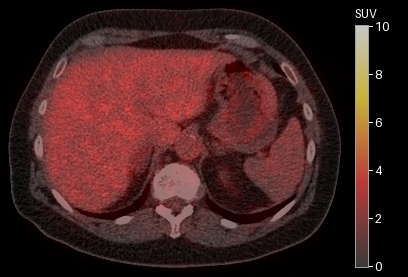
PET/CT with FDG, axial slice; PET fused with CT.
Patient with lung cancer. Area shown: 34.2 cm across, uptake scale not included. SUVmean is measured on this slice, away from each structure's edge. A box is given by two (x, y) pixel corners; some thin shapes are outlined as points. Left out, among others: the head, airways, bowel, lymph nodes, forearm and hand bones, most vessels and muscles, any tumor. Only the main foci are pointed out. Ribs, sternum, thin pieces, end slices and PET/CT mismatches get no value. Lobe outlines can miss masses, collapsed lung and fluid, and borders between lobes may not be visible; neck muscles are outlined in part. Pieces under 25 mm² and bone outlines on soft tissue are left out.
Lower chest and upper abdomen.
| Structure | Location | Uptake |
|---|---|---|
| left adrenal gland | (213, 142)-(223, 153) | - |
| right adrenal gland | (137, 147)-(150, 169) | - |
| left kidney | (219, 170)-(229, 184) | - |
| liver | (44, 45)-(232, 210) | SUVmean 2.7 |
| left lower lobe | outline (208, 201) (236, 216) (258, 215) (289, 201) (272, 214) (256, 221) (231, 220) (211, 209) | - |
| right lower lobe | (97, 188)-(147, 218) | - |
| spleen | (244, 118)-(304, 201) | SUVmean 1.6 |
| stomach | (210, 58)-(277, 152) | SUVmean 1.7 |
| aorta | (174, 134)-(200, 158) | SUVmean 2.0 |
| inferior vena cava | (144, 131)-(161, 144) | - |
| left deep back muscles | (182, 215)-(241, 244) | SUVmean 0.7 |
| right deep back muscles | (108, 213)-(169, 240) | SUVmean 0.8 |
| vertebrae (parts of two levels) | (154, 164)-(198, 200) and (184, 204)-(192, 210) and (157, 205)-(170, 212) and outline (188, 210) (192, 210) (192, 212) (182, 218) (178, 224) (180, 234) (176, 237) (171, 237) (171, 230) (173, 229) (171, 222) (157, 211) (169, 213) (175, 218) | SUVmean 1.4 |
| right ribs | (54, 58)-(66, 77) and (39, 101)-(46, 112) and (34, 134)-(41, 155) and (51, 188)-(70, 210) and (114, 216)-(131, 223) | - |
| left ribs | (281, 62)-(297, 83) and (304, 104)-(310, 118) and (308, 141)-(313, 160) and (273, 201)-(293, 220) and (221, 219)-(236, 227) | - |